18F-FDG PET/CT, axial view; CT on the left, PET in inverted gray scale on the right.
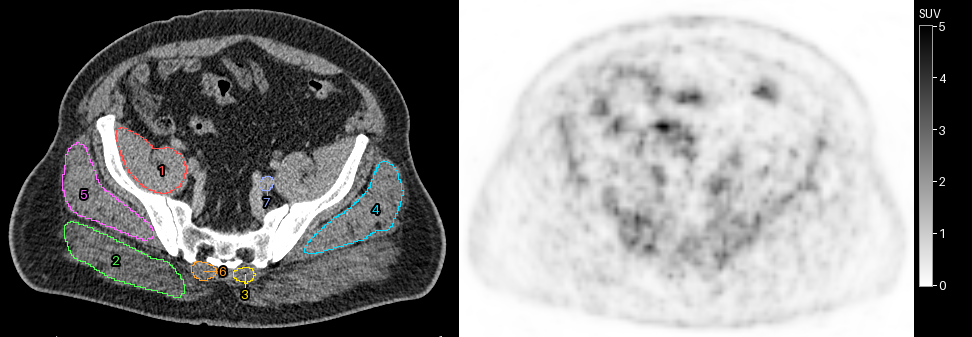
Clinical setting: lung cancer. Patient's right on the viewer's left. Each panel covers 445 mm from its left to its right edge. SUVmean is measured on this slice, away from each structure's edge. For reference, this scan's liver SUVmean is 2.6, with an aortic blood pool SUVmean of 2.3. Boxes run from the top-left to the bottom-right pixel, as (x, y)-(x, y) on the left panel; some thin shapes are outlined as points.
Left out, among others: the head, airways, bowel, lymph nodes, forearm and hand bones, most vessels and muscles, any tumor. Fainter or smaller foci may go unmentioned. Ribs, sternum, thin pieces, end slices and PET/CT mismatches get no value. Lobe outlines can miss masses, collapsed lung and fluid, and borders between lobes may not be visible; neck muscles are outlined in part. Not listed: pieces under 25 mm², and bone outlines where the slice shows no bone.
The slice passes through the pelvis.
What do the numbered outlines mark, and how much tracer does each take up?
1: right iliopsoas, SUVmean 0.8
2: right gluteus maximus, SUVmean 0.6
3: left deep back muscles, SUVmean 1.0
4: left gluteus medius, SUVmean 0.6
5: right gluteus medius, SUVmean 0.5
6: right deep back muscles, SUVmean 0.9
7: left iliac vein
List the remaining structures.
Left iliac artery: (270, 161)-(278, 167)
Right iliac artery: (171, 137)-(183, 147)
Right iliac vein: (188, 159)-(198, 175)
Left gluteus maximus: (264, 242)-(395, 301); SUVmean 0.5
Left gluteus minimus: outline (367, 148) (375, 154) (375, 163) (366, 184) (347, 206) (327, 215) (325, 210) (350, 190) (362, 153); SUVmean 0.8
Right gluteus minimus: outline (93, 134) (98, 136) (104, 163) (113, 180) (135, 199) (136, 204) (100, 180) (91, 147); SUVmean 0.9
Left iliopsoas: (274, 134)-(355, 201); SUVmean 0.8
Left ilium: outline (359, 134) (367, 137) (367, 143) (349, 190) (340, 200) (316, 213) (295, 244) (280, 260) (273, 261) (274, 234) (288, 210) (297, 202) (312, 201) (334, 183) (351, 160); SUVmean 1.7
Right ilium: outline (108, 114) (113, 116) (113, 135) (124, 169) (142, 187) (169, 199) (167, 207) (178, 236) (175, 255) (171, 255) (160, 241) (144, 204) (120, 186) (108, 169) (104, 144) (97, 129) (97, 121); SUVmean 1.8
Sacrum: outline (170, 201) (186, 204) (190, 210) (190, 223) (197, 228) (228, 236) (260, 230) (264, 227) (265, 216) (276, 208) (284, 208) (286, 212) (273, 231) (266, 266) (251, 263) (254, 260) (253, 248) (242, 246) (235, 250) (235, 257) (241, 263) (227, 267) (221, 273) (216, 264) (207, 261) (214, 253) (212, 244) (204, 241) (197, 244) (195, 261) (184, 258) (179, 247) (179, 231) (168, 204); SUVmean 1.9